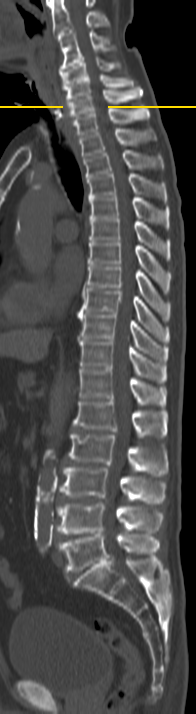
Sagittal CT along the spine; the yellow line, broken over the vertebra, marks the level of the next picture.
The line crosses the C7 vertebral body.
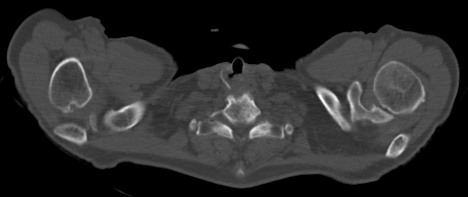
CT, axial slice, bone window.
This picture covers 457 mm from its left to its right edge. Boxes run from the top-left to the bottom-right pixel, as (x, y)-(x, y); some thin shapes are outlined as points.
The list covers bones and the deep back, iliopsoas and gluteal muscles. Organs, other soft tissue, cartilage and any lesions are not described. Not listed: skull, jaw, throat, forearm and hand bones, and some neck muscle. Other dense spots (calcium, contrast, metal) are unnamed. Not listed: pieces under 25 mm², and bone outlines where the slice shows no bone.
C7 vertebra at (208, 94)-(260, 122) and (215, 131)-(233, 139) and (249, 131)-(263, 137). Part of T1 at (197, 120)-(231, 134) and (249, 122)-(283, 137). Left 1st rib at (284, 124)-(293, 133). The right 1st rib is at (191, 120)-(196, 127). The left clavicle is at outline (316, 85) (326, 88) (336, 97) (354, 126) (352, 129) (342, 128) (333, 118) (317, 94). Right clavicle at (103, 100)-(145, 130) and (91, 111)-(97, 129). The left humerus is at (373, 61)-(424, 115). The right humerus is at (48, 56)-(91, 114). The left scapula is at (347, 82)-(395, 125) and (386, 133)-(410, 157). Right scapula at (55, 110)-(93, 145). Left deep back muscles (part): (248, 138)-(280, 165). The right deep back muscles (part) are at (197, 137)-(231, 162).